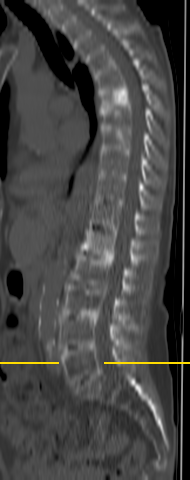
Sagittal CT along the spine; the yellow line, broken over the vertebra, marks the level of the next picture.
The line runs through the body of L5.
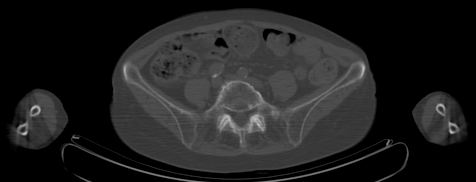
Axial CT, bone window.
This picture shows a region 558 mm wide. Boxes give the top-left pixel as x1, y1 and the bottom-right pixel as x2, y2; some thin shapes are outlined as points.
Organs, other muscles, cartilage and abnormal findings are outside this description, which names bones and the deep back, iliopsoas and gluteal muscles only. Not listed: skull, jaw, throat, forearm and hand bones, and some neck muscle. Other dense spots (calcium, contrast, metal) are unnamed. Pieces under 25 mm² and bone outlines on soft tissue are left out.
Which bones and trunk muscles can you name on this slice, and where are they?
L5 vertebra: x1=205 y1=81 x2=275 y2=115 and outline 228,117 240,128 249,123 252,117 258,124 259,130 246,133 243,137 245,145 241,146 240,137 236,133 221,129. The left ilium is at outline 358,61 364,65 361,78 321,100 306,117 300,142 296,145 291,143 287,135 288,110 325,92. Right ilium at outline 126,62 134,66 141,78 159,95 192,114 195,137 189,147 182,142 176,121 169,111 151,95 125,80 123,65. The sacrum is at x1=255 y1=115 x2=264 y2=127 and x1=217 y1=116 x2=225 y2=127 and x1=271 y1=111 x2=279 y2=118. The left deep back muscles are at x1=250 y1=133 x2=286 y2=154. Right deep back muscles: x1=196 y1=129 x2=237 y2=155. Left gluteus medius: outline 350,85 355,86 353,91 306,131 306,122 311,113 331,95. Right gluteus medius at outline 131,86 164,108 176,126 176,134 140,104 132,94. The left psoas is at x1=269 y1=72 x2=294 y2=98. Left iliacus: x1=295 y1=87 x2=325 y2=103. The right psoas is at x1=184 y1=79 x2=209 y2=104. Right iliacus: x1=169 y1=98 x2=179 y2=104.